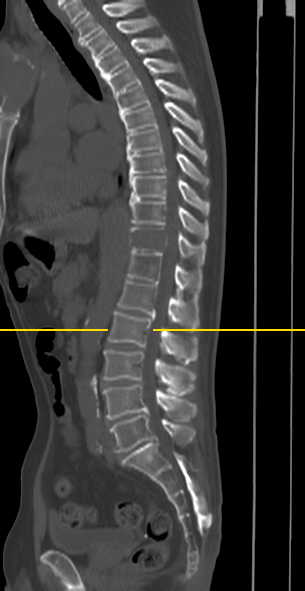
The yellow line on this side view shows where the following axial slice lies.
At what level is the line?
Level: L2.
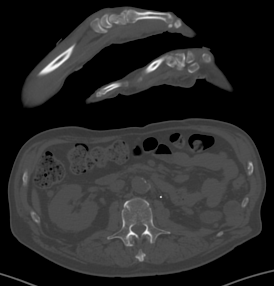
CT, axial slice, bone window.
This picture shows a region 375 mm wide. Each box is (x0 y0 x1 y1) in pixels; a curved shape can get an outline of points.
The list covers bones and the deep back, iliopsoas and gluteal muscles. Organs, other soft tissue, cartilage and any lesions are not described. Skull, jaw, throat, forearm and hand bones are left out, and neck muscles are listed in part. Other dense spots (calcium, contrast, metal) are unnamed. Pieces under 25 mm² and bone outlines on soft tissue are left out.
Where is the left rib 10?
At (248 161 252 174).
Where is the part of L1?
At (136 250 144 260) and (129 241 132 245).
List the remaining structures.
Right psoas muscle: (109 203 117 229)
Right rib 11: (31 211 39 222)
Right rib 10: (23 171 26 183)
L2: (108 198 169 245)
Left paraspinal muscles: (146 235 202 262)
Left rib 12: (217 232 222 235)
Right paraspinal muscles: (80 240 135 265)
Left rib 11: (242 198 247 206)
Left psoas muscle: (154 201 169 225)